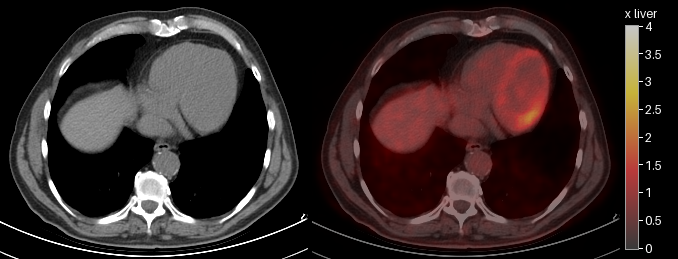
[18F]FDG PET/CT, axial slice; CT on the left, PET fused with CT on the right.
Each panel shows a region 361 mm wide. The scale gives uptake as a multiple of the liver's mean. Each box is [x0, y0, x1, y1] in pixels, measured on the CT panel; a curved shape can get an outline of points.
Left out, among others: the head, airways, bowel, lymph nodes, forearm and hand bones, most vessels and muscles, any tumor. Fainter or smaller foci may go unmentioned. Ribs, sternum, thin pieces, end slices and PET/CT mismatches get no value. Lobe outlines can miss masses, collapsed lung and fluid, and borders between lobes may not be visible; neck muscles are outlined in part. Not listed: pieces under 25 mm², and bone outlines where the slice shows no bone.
Level of the lung bases and upper abdomen.
Structures:
Liver: [62, 87, 132, 150]; here 0.8 times the whole liver's mean
Left lower lobe: [169, 132, 265, 217]; mean uptake 0.3 times the liver's
Right lower lobe: [47, 101, 153, 217]; mean uptake 0.4 times the liver's
Right middle lobe: [53, 36, 142, 103]; mean uptake 0.2 times the liver's
Left upper lobe: [222, 69, 267, 135]; mean uptake 0.2 times the liver's
Myocardium: outline 212,50 222,51 232,60 237,76 237,92 226,120 210,132 198,132 182,116 178,98 196,62; mean uptake 1.3 times the liver's
Right atrium: [135, 84, 173, 128]; mean uptake 0.6 times the liver's
Left ventricle: [188, 57, 230, 123]; mean uptake 0.9 times the liver's
Right ventricle: [149, 42, 210, 102]; mean uptake 0.6 times the liver's
Aorta: [152, 151, 180, 174]; mean uptake 0.6 times the liver's
Inferior vena cava: [138, 117, 168, 135]
Left deep back muscles: [153, 218, 195, 235]; mean uptake 0.3 times the liver's
Right deep back muscles: [109, 216, 144, 233]; mean uptake 0.3 times the liver's
Sternum: [155, 23, 179, 36]
Vertebrae (parts of two levels): outline 148,172 154,173 165,180 165,186 167,187 165,188 166,196 164,200 160,200 164,192 162,186 156,179 150,177 138,180 141,174 and [134, 193, 143, 210] and [155, 200, 163, 212] and [132, 209, 163, 225]
Right ribs: [59, 63, 67, 76] and [45, 102, 49, 120] and [42, 141, 46, 158] and [49, 181, 73, 215] and outline 133,197 135,198 135,203 123,218 105,223 100,221 121,211
Left ribs: [252, 67, 260, 81] and [267, 112, 274, 130] and [263, 150, 269, 168] and [219, 189, 254, 223] and outline 167,198 176,210 190,217 190,223 174,217 164,203